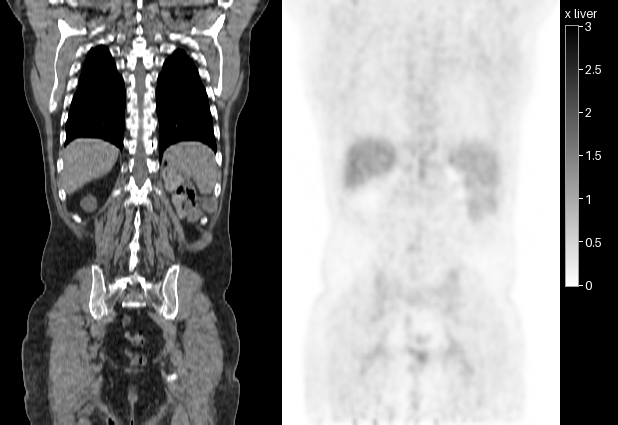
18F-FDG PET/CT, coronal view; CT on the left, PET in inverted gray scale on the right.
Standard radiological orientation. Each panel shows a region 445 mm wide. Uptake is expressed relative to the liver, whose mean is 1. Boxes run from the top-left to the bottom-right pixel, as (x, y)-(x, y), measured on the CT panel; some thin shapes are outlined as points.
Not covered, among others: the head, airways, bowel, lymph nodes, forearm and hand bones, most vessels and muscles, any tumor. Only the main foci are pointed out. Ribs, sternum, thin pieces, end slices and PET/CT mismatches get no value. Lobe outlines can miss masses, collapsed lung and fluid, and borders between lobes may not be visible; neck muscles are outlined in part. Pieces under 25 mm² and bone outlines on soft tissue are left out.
The plane lies in the back part of the trunk.
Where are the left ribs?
At (171, 34)-(197, 49) and (160, 47)-(174, 52) and (192, 53)-(205, 65) and (154, 56)-(162, 65) and (199, 69)-(208, 80) and (150, 72)-(157, 80) and (206, 87)-(213, 99) and (150, 87)-(153, 96) and (211, 106)-(216, 118) and (151, 106)-(154, 111) and (151, 119)-(156, 130) and (214, 125)-(218, 140) and (153, 141)-(156, 149) and (217, 153)-(221, 165) and (154, 162)-(158, 171) and (215, 184)-(219, 196) and (202, 219)-(206, 224).
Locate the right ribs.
At (93, 28)-(102, 33) and (99, 34)-(112, 43) and (76, 44)-(92, 55) and (110, 47)-(119, 55) and (117, 59)-(124, 68) and (70, 62)-(79, 74) and (124, 72)-(130, 80) and (67, 78)-(76, 90) and (127, 87)-(131, 96) and (64, 97)-(71, 108) and (127, 106)-(131, 111) and (61, 112)-(66, 124) and (126, 119)-(129, 127) and (60, 131)-(65, 143) and (124, 141)-(128, 146) and (57, 159)-(62, 171) and (122, 162)-(126, 171) and (59, 191)-(64, 199) and (73, 216)-(79, 221).
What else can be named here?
Sacrum: outline (130, 275) (139, 275) (148, 284) (159, 284) (158, 296) (163, 300) (162, 311) (157, 311) (149, 297) (145, 296) (144, 287) (139, 280) (132, 280) (131, 283) (127, 280) (120, 296) (114, 300) (112, 308) (105, 315) (103, 300) (110, 293) (109, 284) (115, 284) (119, 278) (129, 278) and (122, 294)-(145, 305); mean uptake 0.5 times the liver's
Left gluteus maximus: (169, 297)-(220, 424); mean uptake 0.3 times the liver's
Left gluteus medius: (179, 269)-(201, 311); mean uptake 0.2 times the liver's
Spleen: (165, 141)-(216, 193); mean uptake 0.8 times the liver's
Right gluteus medius: (78, 266)-(90, 302); mean uptake 0.2 times the liver's
Left ischium: (168, 375)-(176, 380)
Right lower lobe: (66, 47)-(125, 149); mean uptake 0.3 times the liver's
Left scapula: outline (222, 12) (224, 12) (224, 18) (216, 37) (216, 43) (221, 50) (221, 90) (217, 96) (214, 93) (214, 87) (217, 87) (219, 83) (220, 56) (218, 50) (215, 49) (212, 36) (206, 36) (205, 33) (192, 33) (192, 28) (195, 28) (196, 31) (207, 31) (222, 15) and (218, 0)-(232, 8); mean uptake 0.3 times the liver's
Right scapula: outline (59, 19) (63, 19) (69, 28) (75, 28) (76, 31) (85, 31) (85, 33) (74, 33) (73, 36) (67, 36) (58, 50) (55, 62) (57, 83) (52, 97) (55, 100) (55, 108) (50, 111) (50, 97) (55, 83) (55, 59) (61, 40) and (49, 0)-(62, 2); mean uptake 0.5 times the liver's
Left deep back muscles: (139, 200)-(174, 274) and (143, 6)-(161, 46); mean uptake 0.3 times the liver's
Vertebrae (parts of 17 levels): (138, 0)-(141, 8) and (137, 12)-(140, 21) and (137, 25)-(142, 33) and (118, 34)-(124, 43) and (154, 34)-(161, 40) and (132, 37)-(145, 49) and (121, 47)-(158, 61) and (127, 59)-(135, 68) and (143, 59)-(153, 68) and (131, 75)-(134, 90) and (146, 75)-(150, 90) and (130, 94)-(137, 105) and (144, 94)-(151, 105) and (129, 106)-(137, 121) and (143, 106)-(152, 121) and (130, 122)-(138, 136) and (143, 122)-(151, 140) and (129, 141)-(136, 152) and (144, 141)-(152, 155) and (129, 159)-(133, 171) and (147, 159)-(153, 171) and (125, 178)-(151, 205) and (124, 200)-(128, 205) and (147, 200)-(151, 208) and (135, 209)-(139, 227) and (130, 231)-(138, 246) and (130, 247)-(136, 261) and (129, 262)-(135, 271); mean uptake 0.5 times the liver's
Right gluteus maximus: (48, 284)-(99, 424); mean uptake 0.3 times the liver's
Right deep back muscles: (95, 200)-(132, 277) and (116, 6)-(135, 46); mean uptake 0.3 times the liver's
Left ilium: (162, 266)-(178, 318); mean uptake 0.6 times the liver's
Left lower lobe: (156, 50)-(215, 158); mean uptake 0.3 times the liver's
Liver: (61, 141)-(118, 193); mean uptake on this slice 1.0 times the whole liver's mean
Right ilium: (89, 266)-(104, 318); mean uptake 0.6 times the liver's